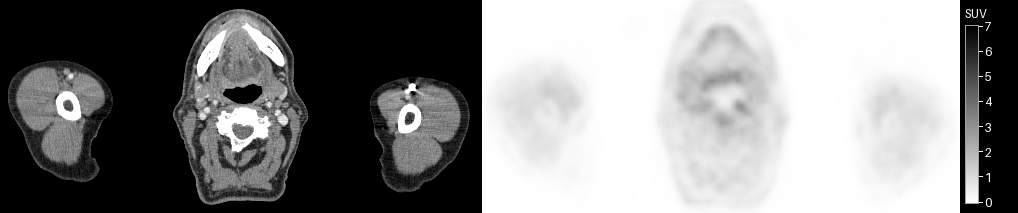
18F-FDG PET/CT, transverse slice; CT on the left, PET in inverted gray scale on the right.
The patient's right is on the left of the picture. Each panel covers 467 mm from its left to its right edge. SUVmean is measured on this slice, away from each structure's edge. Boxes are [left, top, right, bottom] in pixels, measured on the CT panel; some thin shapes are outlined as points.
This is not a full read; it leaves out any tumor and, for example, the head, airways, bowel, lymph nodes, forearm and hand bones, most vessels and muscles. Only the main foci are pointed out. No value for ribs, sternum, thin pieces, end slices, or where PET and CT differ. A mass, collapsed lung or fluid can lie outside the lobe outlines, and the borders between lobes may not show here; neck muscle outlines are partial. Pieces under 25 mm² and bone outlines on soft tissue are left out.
Level of the upper cervical spine.
[{"structure": "left humerus", "location": "[398, 104, 420, 132]", "uptake": "mean SUV 0.7"}, {"structure": "right humerus", "location": "[56, 91, 80, 120]", "uptake": "mean SUV 0.8"}, {"structure": "cervical vertebra", "location": "[217, 107, 270, 151]", "uptake": "mean SUV 1.7"}]
A focus of increased uptake lies at the level of the upper neck, right of the midline, in front of the spine, at [225, 79, 235, 82]; SUV up to 3.0 here. There is a focus of increased uptake at the level of the upper neck, near the midline, in front of the spine (SUV up to 2.9 here), at [246, 74, 256, 80].